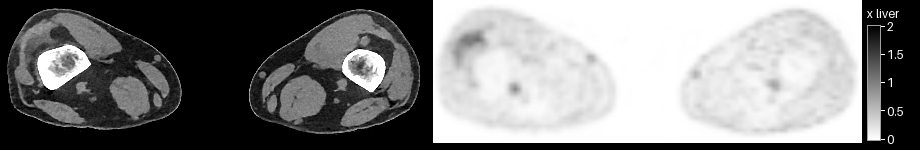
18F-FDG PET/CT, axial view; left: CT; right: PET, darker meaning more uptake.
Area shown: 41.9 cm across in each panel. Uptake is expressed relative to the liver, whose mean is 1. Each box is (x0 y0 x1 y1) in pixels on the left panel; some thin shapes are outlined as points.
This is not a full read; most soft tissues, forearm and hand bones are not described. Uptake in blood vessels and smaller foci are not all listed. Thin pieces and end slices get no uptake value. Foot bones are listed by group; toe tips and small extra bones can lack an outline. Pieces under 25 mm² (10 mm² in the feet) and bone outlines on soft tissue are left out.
Thigh level.
Left femur, (342 48 385 90), mean uptake 0.1 times the liver's. The right femur is at (36 43 90 88), mean uptake 0.1 times the liver's.